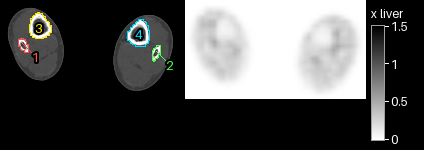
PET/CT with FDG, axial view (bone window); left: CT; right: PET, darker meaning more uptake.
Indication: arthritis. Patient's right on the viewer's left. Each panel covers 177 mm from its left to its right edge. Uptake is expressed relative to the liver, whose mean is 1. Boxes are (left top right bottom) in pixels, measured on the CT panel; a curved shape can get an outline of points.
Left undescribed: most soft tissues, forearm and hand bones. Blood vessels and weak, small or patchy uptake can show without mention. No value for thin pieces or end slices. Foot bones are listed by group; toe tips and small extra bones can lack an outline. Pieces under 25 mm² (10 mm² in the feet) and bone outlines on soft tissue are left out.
The slice passes through the lower legs.
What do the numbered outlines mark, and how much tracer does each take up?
1: right fibula
2: left fibula
3: right tibia, mean uptake 0.1 times the liver's
4: left tibia, mean uptake 0.1 times the liver's